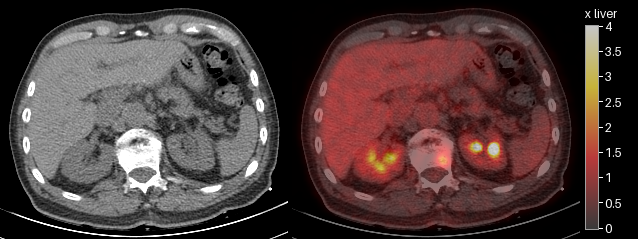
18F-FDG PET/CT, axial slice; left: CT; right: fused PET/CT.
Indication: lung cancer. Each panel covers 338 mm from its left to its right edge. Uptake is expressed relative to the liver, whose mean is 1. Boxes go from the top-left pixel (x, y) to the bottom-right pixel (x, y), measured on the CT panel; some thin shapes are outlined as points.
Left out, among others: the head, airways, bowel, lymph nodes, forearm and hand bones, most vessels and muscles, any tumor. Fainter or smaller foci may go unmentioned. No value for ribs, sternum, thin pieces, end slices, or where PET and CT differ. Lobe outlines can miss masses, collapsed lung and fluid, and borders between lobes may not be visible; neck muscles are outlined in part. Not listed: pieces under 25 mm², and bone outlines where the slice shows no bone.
Abdomen.
On this slice:
- Left adrenal gland: (159, 109) to (172, 117)
- Left kidney: (166, 129) to (213, 169); mean uptake 2.0 times the liver's
- Right kidney: (63, 140) to (112, 182); mean uptake 1.5 times the liver's
- Liver: (29, 40) to (186, 178); mean uptake on this slice 1.0 times the whole liver's mean
- Pancreas: (161, 86) to (199, 114) and (207, 122) to (223, 132); mean uptake 0.8 times the liver's
- Spleen: (215, 105) to (256, 176); mean uptake 0.7 times the liver's
- Stomach: (175, 50) to (204, 91); mean uptake 0.6 times the liver's
- Aorta: (123, 102) to (147, 126); mean uptake 0.8 times the liver's
- Inferior vena cava: (96, 100) to (119, 126); mean uptake 0.9 times the liver's
- Portal and splenic vein: (104, 94) to (114, 98)
- Left deep back muscles: (151, 185) to (203, 210); mean uptake 0.4 times the liver's
- Right deep back muscles: (85, 190) to (140, 213); mean uptake 0.4 times the liver's
- Vertebrae (parts of two levels): (119, 130) to (138, 141) and (119, 140) to (165, 192)
- Right ribs: (28, 82) to (33, 95) and (23, 109) to (29, 121) and (23, 137) to (28, 152) and (32, 169) to (43, 182) and (62, 192) to (79, 199)
- Left ribs: (251, 71) to (257, 85) and (257, 99) to (262, 110) and (261, 128) to (266, 141) and (246, 162) to (256, 175) and (164, 173) to (181, 183) and (201, 185) to (221, 191)
On PET there is increased uptake at (177, 141) to (190, 152) and (195, 142) to (207, 157), in or next to the left kidney (brightest of these: peak above 4 times the liver's mean, the top of the scale). Increased uptake in or close to the right kidney lies at (76, 151) to (104, 172); peak uptake 3.3 times the liver's mean.
Focal uptake in the spine, at (148, 157) to (153, 162): peak uptake 2.2 times the liver's mean.